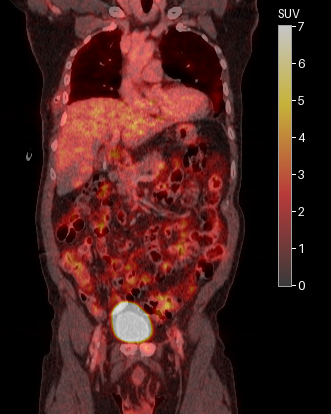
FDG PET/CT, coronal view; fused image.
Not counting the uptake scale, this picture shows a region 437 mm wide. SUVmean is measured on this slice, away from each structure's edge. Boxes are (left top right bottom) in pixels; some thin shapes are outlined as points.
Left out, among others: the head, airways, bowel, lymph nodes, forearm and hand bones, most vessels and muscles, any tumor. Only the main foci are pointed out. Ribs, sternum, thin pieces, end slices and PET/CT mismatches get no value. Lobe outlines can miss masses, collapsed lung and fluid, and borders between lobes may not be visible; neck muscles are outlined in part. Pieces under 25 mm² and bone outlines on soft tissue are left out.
The plane lies in the middle of the trunk.
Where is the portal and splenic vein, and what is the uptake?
At (130 172 154 183) and (107 131 118 147); SUVmean about 1.9.
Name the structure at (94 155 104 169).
Gallbladder.
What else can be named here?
Left ventricle: (156 90 200 115); SUVmean about 2.6
Left thyroid lobe: (142 0 157 21)
Myocardium: outline 174,84 184,84 202,92 208,103 207,113 200,119 190,119 189,121 172,121 163,117 159,113 158,107 175,116 195,114 200,110 200,99 194,93 182,91 181,89 178,91 166,91; SUVmean about 1.9
Right upper lobe: (71 30 120 80); SUVmean about 0.9
Right clavicle: (109 6 122 16)
Right ribs: (103 22 115 31) and (84 36 90 42) and (70 49 76 55) and (65 62 70 68) and (65 75 68 85) and (62 92 66 104) and (60 112 65 125) and (51 139 56 149) and (50 167 54 177)
Liver: (55 97 171 194); SUVmean about 2.6
Left external iliac or femoral artery: (175 328 182 347)
Left upper lobe: (160 28 223 110); SUVmean about 0.7
Right femoral vein: (98 335 106 359)
Left pubic bone near the pubic tubercle: (140 343 154 357); SUVmean about 2.6
Left femoral vein: (169 337 176 351)
Stomach: (175 124 196 145); SUVmean about 1.7
Right iliopsoas: (69 303 90 353); SUVmean about 0.8
Right middle lobe: (69 77 120 102); SUVmean about 0.8
Right external iliac or femoral artery: (90 324 100 357)
Right thyroid lobe: (129 0 141 20); SUVmean about 1.7
Left iliopsoas: (189 309 201 340)
Left clavicle: (168 7 180 18); SUVmean about 0.6
Right pubic bone near the pubic tubercle: (119 343 135 355); SUVmean about 1.9
Left ribs: (176 24 189 31) and (202 36 207 40) and (214 47 220 51) and (221 60 224 68) and (223 82 226 95) and (225 101 229 113) and (227 127 233 138) and (232 159 234 177)
Urinary bladder: (116 313 148 342); peak over SUV 7, where the scale ends
Aorta: (128 41 154 81) and (145 92 150 95); SUVmean about 2.4
Right atrium: (121 88 151 110); SUVmean about 2.5
Pulmonary artery: (140 60 161 81); SUVmean about 2.1
Pancreas: outline 152,154 161,155 164,161 162,168 158,173 152,173 151,169 148,169 145,173 131,171 129,174 132,185 131,201 126,203 124,199 127,198 127,193 119,194 117,190 116,182 119,172 130,165 135,165 144,155; SUVmean about 1.9
Increased uptake in or close to the urinary bladder lies at (111 302 151 342); peak over SUV 7, where the scale ends.
Further areas of uptake in the abdomen or pelvis: (163 302 169 308) and (158 296 162 299); highest among them: peak SUV 4.6 in this picture.